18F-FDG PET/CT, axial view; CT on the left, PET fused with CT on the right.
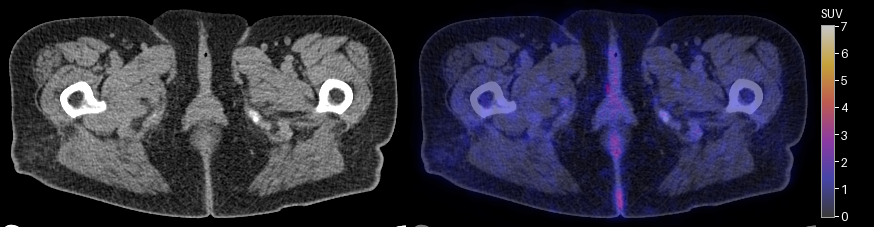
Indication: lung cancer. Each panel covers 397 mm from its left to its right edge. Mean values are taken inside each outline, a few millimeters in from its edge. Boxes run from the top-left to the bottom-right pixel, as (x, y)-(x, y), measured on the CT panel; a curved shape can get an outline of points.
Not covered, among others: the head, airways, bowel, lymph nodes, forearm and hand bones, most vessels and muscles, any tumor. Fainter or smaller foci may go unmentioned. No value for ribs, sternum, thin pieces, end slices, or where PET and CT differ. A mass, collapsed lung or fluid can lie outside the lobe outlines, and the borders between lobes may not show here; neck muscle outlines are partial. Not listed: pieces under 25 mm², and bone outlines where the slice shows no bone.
Upper thighs.
| Structure | Location | Uptake |
|---|---|---|
| left gluteus maximus | (257, 127)-(339, 192) | SUVmean 0.6 |
| right gluteus maximus | (61, 131)-(162, 191) | SUVmean 0.7 |
| left ischium | (249, 110)-(259, 121) | - |
| left femur | (314, 79)-(352, 113) | SUVmean 1.1 |
| right femur | (60, 81)-(106, 117) | SUVmean 1.1 |